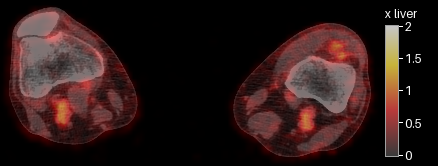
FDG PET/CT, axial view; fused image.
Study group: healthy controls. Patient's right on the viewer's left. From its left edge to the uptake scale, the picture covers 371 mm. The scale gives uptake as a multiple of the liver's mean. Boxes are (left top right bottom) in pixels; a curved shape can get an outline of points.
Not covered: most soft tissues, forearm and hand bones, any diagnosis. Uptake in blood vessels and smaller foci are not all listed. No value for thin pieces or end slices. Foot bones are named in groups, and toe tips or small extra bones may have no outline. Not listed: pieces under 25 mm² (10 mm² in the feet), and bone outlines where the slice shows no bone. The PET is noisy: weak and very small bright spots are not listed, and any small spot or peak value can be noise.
Level of the knees.
Left femur (285 55 355 112): mean uptake 0.1 times the liver's. Right femur, (19 32 103 98), mean uptake 0.1 times the liver's. The right patella is at (17 12 58 36), mean uptake 0.1 times the liver's.